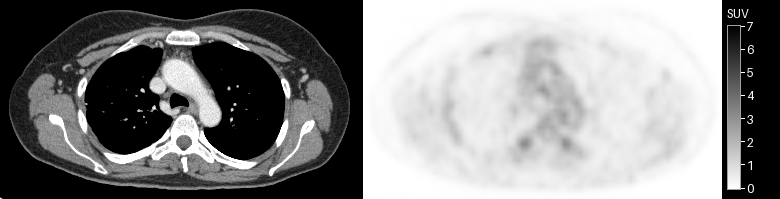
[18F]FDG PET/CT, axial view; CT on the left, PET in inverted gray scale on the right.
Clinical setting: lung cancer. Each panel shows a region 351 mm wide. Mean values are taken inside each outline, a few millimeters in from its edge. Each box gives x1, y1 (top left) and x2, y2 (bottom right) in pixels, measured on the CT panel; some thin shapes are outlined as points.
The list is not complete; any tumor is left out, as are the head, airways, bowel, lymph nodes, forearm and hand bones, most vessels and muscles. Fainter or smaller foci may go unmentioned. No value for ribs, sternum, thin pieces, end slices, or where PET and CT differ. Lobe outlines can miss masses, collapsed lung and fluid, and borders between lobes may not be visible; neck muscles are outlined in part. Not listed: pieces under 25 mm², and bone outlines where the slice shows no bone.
The slice passes through the chest.
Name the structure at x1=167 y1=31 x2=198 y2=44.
Sternum.
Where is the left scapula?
At x1=270 y1=121 x2=313 y2=173.
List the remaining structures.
Left lower lobe: x1=226 y1=154 x2=251 y2=159
Left deep back muscles: x1=189 y1=155 x2=216 y2=174; SUVmean 1.1
Right deep back muscles: x1=151 y1=154 x2=180 y2=171; SUVmean 0.9
Aorta: x1=163 y1=60 x2=220 y2=126; SUVmean 1.8
Left upper lobe: x1=194 y1=43 x2=284 y2=156; SUVmean 0.6
Vertebrae (parts of two levels): outline 180,115 193,118 197,142 210,152 211,162 194,151 184,154 168,151 159,159 152,157 157,147 171,140 172,126 and x1=181 y1=158 x2=187 y2=171
Right upper lobe: x1=86 y1=46 x2=171 y2=153; SUVmean 0.6
Right ribs: x1=114 y1=40 x2=134 y2=53 and x1=78 y1=78 x2=87 y2=94 and x1=78 y1=111 x2=85 y2=130 and outline 167,131 169,133 167,140 145,156 128,162 115,162 104,154 136,154 157,143
Right scapula: outline 50,115 61,118 67,139 72,146 99,164 104,169 104,172 96,170 94,164 88,158 77,153 68,144 63,130 60,126 51,122
Left ribs: x1=234 y1=41 x2=247 y2=50 and x1=282 y1=78 x2=290 y2=96 and x1=277 y1=120 x2=287 y2=145 and outline 201,132 206,140 222,154 235,160 250,161 254,163 253,165 240,168 216,159 199,140